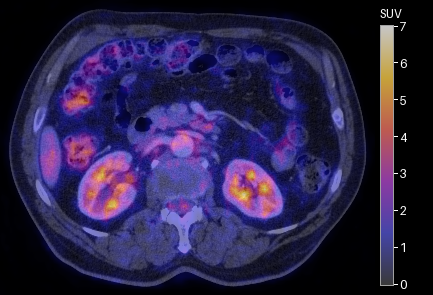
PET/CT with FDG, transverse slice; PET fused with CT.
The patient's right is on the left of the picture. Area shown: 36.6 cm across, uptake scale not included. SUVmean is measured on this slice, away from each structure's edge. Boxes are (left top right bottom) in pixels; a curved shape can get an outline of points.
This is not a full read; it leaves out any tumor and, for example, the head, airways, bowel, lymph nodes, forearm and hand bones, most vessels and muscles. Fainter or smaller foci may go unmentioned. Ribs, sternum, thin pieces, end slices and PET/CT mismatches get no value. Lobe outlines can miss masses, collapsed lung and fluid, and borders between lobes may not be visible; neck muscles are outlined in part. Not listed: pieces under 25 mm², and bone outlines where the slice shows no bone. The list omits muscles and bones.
Abdomen.
Left kidney, (222 158 282 217), SUVmean 3.5, above the liver. Right kidney, (78 151 135 219), SUVmean 3.4, above the liver. The liver is at (41 126 60 185), SUVmean 2.6. The pancreas is at (147 106 178 127), SUVmean 1.7, below the liver. Aorta, (170 134 192 156), SUVmean 2.6, similar to the liver. Inferior vena cava: (139 135 155 147).
Increased uptake in or close to the left kidney lies at (230 186 250 201), (247 171 254 179) and (259 183 269 193); highest among them: peak SUV 6.3 in this picture. Increased uptake in or close to the right kidney lies at (94 167 105 180), (106 199 117 211) and (118 185 123 191); brightest of these: peak SUV 5.9 in this picture.
There is increased uptake outside the named organs at (78 97 86 102) (peak SUV 4.7 in this picture).